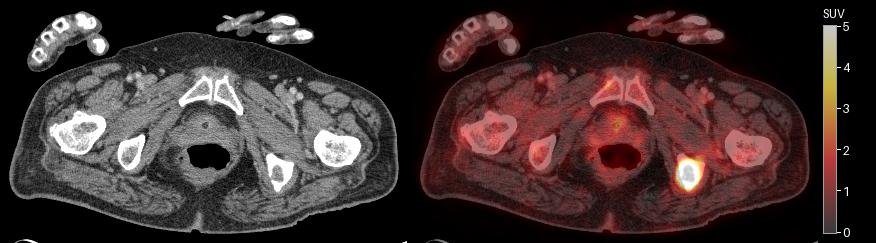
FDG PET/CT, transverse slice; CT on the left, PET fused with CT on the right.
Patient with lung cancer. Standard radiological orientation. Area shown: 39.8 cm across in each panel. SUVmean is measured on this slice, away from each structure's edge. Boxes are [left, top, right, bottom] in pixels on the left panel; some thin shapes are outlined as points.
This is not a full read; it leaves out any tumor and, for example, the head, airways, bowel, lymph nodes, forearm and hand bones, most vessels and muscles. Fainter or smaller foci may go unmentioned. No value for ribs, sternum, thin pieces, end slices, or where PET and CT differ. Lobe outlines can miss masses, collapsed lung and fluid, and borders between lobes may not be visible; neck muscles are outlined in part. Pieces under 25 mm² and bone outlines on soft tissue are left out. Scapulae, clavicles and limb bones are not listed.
Pelvis.
Left gluteus maximus [225, 177, 352, 219]: SUVmean about 0.5. Right gluteus maximus, [49, 158, 178, 213], SUVmean about 0.5. The left iliopsoas is at [303, 101, 329, 129], SUVmean about 0.7. Right iliopsoas [89, 80, 124, 108]: SUVmean about 0.8. Left hip bone, [266, 153, 293, 191] and [214, 75, 242, 114], SUVmean about 1.4 away from the focus. Right hip bone [117, 135, 144, 169] and [179, 73, 212, 106]: SUVmean about 1.6.
There is a focus of increased uptake in the left hip bone (peak over SUV 5, where the scale ends), at [266, 160, 288, 188].